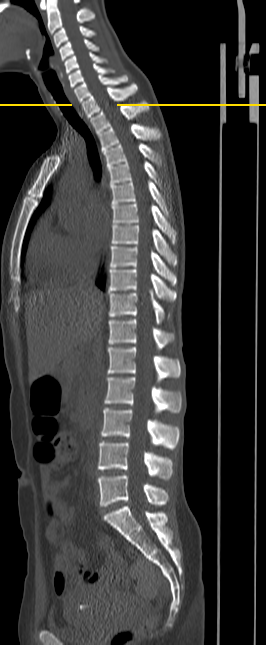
The yellow line on this side view shows where the following axial slice lies.
The slice is at T1.
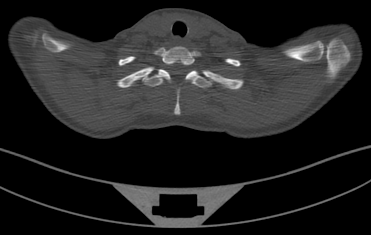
Transverse CT slice, bone window.
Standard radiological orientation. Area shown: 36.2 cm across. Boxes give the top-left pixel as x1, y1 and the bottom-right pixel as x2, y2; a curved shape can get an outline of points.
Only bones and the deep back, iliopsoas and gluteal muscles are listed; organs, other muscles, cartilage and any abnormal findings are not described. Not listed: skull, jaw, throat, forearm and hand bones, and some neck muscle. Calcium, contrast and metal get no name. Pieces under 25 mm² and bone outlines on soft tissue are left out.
T1 at x1=162 y1=46 x2=193 y2=64. Part of T2: x1=145 y1=69 x2=169 y2=85 and x1=186 y1=71 x2=210 y2=87 and x1=174 y1=91 x2=179 y2=113. Left rib 1: x1=226 y1=58 x2=239 y2=65. The left rib 2 is at x1=201 y1=70 x2=242 y2=88. Right rib 1 at x1=119 y1=57 x2=135 y2=65 and x1=154 y1=49 x2=160 y2=54. Right rib 2 at x1=117 y1=66 x2=155 y2=87. Left clavicle at x1=283 y1=41 x2=323 y2=60. Right clavicle: x1=42 y1=33 x2=73 y2=51. Left scapula: x1=325 y1=38 x2=349 y2=81. Right scapula: x1=27 y1=34 x2=36 y2=40. Left paraspinal muscles: x1=183 y1=86 x2=210 y2=112. The right paraspinal muscles are at x1=145 y1=85 x2=173 y2=109.